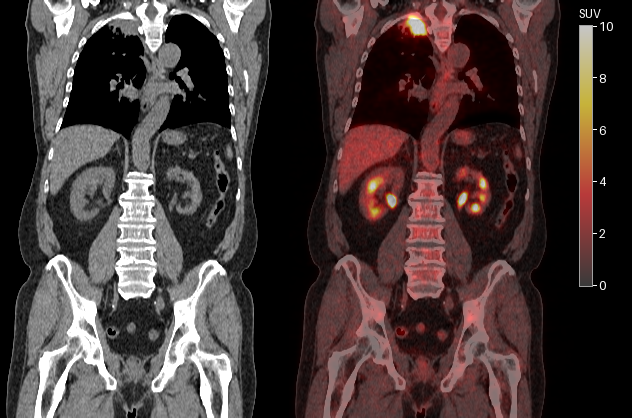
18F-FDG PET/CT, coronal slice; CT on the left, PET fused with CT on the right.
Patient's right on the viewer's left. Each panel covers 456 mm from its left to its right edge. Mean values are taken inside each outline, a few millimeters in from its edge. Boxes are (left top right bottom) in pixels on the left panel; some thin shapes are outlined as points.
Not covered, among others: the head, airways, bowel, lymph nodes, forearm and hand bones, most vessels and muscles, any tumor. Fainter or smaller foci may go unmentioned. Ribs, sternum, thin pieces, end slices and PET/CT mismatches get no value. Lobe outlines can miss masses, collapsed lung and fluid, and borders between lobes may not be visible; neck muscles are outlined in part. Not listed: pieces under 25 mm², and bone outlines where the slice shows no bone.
The plane lies in the middle of the trunk.
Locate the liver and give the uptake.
At (49 126 118 194); SUVmean 2.6.
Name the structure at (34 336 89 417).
Right femur, SUVmean 0.8.
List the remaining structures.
Stomach: (162 131 186 143); SUVmean 2.1, below the liver
Left scapula: (223 0 242 33) and (244 71 247 89); SUVmean 1.0
Left psoas: (153 202 180 278); SUVmean 0.9
Left femur: (181 341 230 417); SUVmean 0.9
Left kidney: (166 165 201 213); SUVmean 4.7, above the liver
Left iliopsoas: (174 272 197 299); SUVmean 0.9
Right clavicle: (88 0 98 5)
Right upper lobe: (74 28 142 74); SUVmean 0.6, well below the liver
Sacrum: (119 289 149 297)
Right deep back muscles: (129 0 135 1)
Left ribs: (171 9 179 14) and (193 15 208 25) and (217 34 224 42) and (223 49 229 59) and (226 66 231 76) and (227 86 232 96) and (229 105 234 115) and (231 127 235 140) and (237 157 241 170) and (236 189 238 200)
Left atrium: (143 86 157 98)
Vertebrae (parts of 10 levels): (123 2 130 8) and (154 2 165 10) and (136 4 145 12) and (136 9 165 29) and (145 30 161 42) and (148 43 160 50) and (129 172 138 173) and (120 180 152 198) and (119 201 154 220) and (117 225 154 243) and (117 247 155 263) and (115 268 155 286); SUVmean 2.3
Aorta: (131 97 169 170) and (159 43 180 66); SUVmean 1.6, below the liver
Right ribs: (117 13 132 18) and (91 21 106 33) and (138 26 141 33) and (78 37 84 48) and (71 52 78 63) and (67 69 72 78) and (66 82 70 91) and (63 97 67 108) and (56 118 61 132) and (48 148 51 158) and (44 180 47 190)
Right gluteus minimus: outline 60,287 69,296 72,318 64,335 55,344 46,348 45,345 56,333 61,316 58,295; SUVmean 1.2
Pulmonary artery: (180 71 189 81)
Left ilium, acetabulum and ischium: outline 207,261 218,262 222,266 225,275 219,275 218,273 213,276 206,283 196,300 194,327 199,338 196,342 190,342 184,347 182,363 173,369 172,374 167,377 161,386 161,391 152,391 151,381 164,365 165,354 173,333 175,304 180,300 185,300 195,291 199,282 199,272; SUVmean 1.3
Right kidney: (70 167 114 220); SUVmean 3.6, above the liver
Right lower lobe: (61 60 144 136); SUVmean 0.6, well below the liver
Spleen: (226 146 231 156)
Right ilium, acetabulum and ischium: outline 56,255 63,255 67,259 70,266 69,280 72,286 84,298 93,302 95,306 94,325 98,342 102,349 102,363 106,372 114,377 116,381 114,389 108,389 107,382 99,372 98,366 85,361 89,350 87,341 80,336 68,335 68,328 73,320 73,309 68,292 56,270 53,267 49,269 45,267; SUVmean 1.3
Right iliopsoas: (71 208 118 299); SUVmean 0.9
Right gluteus medius: (26 272 57 353); SUVmean 0.9
Right adrenal gland: (115 144 119 155)
Right scapula: (54 4 73 36) and (81 0 88 8); SUVmean 1.2
Portal and splenic vein: (188 152 194 156)
Right humerus: (44 0 71 14); SUVmean 0.4
Left upper lobe: (165 15 225 78); SUVmean 0.4, well below the liver
Left humerus: (226 0 251 10); SUVmean 0.4
Left gluteus medius: (209 274 238 348); SUVmean 0.9
Left iliac vein: (158 296 161 303)
Left gluteus minimus: (195 296 217 350); SUVmean 1.1
Left lower lobe: (160 62 229 130); SUVmean 0.4, well below the liver
Increased uptake in or close to the left kidney lies at (168 191 178 205), (181 202 191 213) and (190 176 197 188); brightest of these: peak above SUV 10, the top of the scale. Increased uptake in or close to the right kidney lies at (78 176 93 194), (79 199 91 216) and (96 193 106 207); brightest of these: peak above SUV 10, the top of the scale.
Focal uptake in the chest, right of the midline, next to the right upper lobe and a right rib, at (114 15 138 36): peak above SUV 10, the top of the scale.